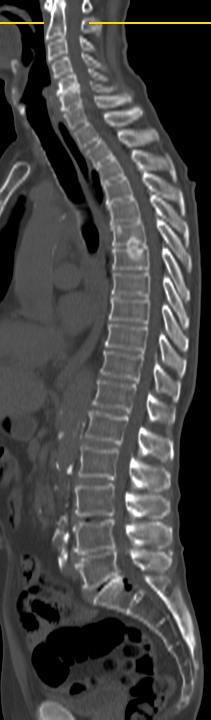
The yellow line on this side view shows where the following axial slice lies.
Level: C2.
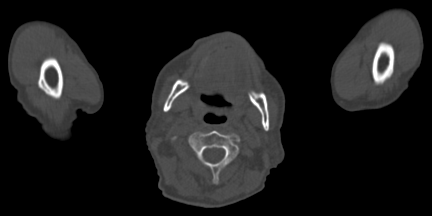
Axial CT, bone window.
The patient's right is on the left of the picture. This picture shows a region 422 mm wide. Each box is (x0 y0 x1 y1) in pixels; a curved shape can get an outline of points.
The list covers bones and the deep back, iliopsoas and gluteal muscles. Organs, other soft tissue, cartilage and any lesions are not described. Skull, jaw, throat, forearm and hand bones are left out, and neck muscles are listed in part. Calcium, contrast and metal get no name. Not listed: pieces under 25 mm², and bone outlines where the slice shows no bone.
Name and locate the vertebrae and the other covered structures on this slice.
On this slice:
- C2 vertebra: (188 131 239 184)
- Left humerus: (372 41 394 85)
- Right humerus: (38 56 63 99)